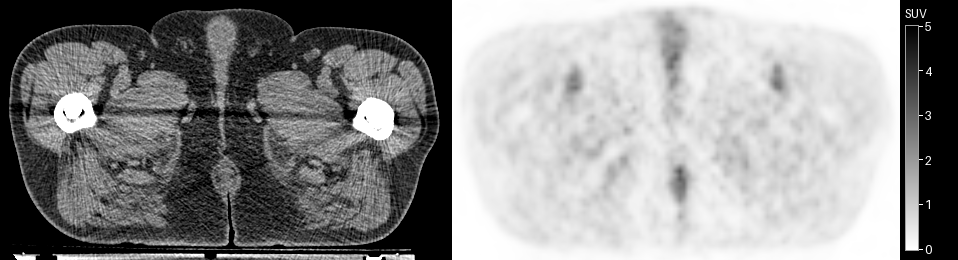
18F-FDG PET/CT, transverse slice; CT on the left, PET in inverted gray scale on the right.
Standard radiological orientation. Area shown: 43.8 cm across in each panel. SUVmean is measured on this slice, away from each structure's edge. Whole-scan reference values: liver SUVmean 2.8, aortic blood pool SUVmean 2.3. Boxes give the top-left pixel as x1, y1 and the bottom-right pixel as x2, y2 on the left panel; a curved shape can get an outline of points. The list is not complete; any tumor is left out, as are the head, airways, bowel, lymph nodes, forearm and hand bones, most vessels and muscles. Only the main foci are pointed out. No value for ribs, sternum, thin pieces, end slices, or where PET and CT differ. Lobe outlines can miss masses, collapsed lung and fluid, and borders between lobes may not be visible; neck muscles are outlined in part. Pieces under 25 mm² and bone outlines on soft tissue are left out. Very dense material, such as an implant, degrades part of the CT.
Level of the upper thighs, below the pelvic bones.
[{"structure": "left gluteus maximus", "location": "x1=302 y1=163 x2=379 y2=222", "uptake": "mean SUV 0.7"}, {"structure": "right gluteus maximus", "location": "x1=65 y1=152 x2=162 y2=222", "uptake": "mean SUV 0.7"}, {"structure": "left femur", "location": "x1=354 y1=96 x2=393 y2=140", "uptake": "mean SUV 0.6"}, {"structure": "right femur", "location": "x1=54 y1=92 x2=95 y2=132", "uptake": "mean SUV 0.6"}]